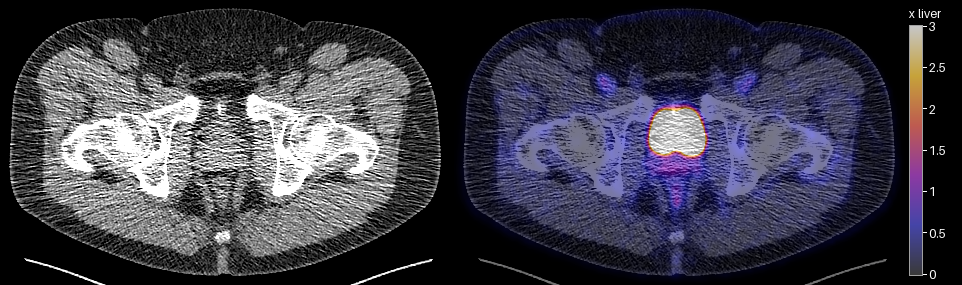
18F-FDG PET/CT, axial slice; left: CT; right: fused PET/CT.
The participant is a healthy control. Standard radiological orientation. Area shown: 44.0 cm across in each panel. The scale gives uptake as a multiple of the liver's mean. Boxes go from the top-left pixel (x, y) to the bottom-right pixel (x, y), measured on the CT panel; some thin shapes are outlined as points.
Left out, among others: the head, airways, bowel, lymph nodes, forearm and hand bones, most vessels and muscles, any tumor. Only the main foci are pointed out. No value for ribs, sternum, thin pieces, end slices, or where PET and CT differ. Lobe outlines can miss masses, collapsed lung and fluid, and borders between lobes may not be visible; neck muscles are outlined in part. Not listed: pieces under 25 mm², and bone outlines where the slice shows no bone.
Pelvic level.
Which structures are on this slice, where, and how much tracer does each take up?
[{"structure": "urinary bladder", "location": "(208, 120) to (228, 135)"}, {"structure": "left femoral artery", "location": "(293, 72) to (300, 82)"}, {"structure": "right femoral artery", "location": "(144, 75) to (153, 83)"}, {"structure": "left femoral vein", "location": "(279, 75) to (293, 91)"}, {"structure": "right femoral vein", "location": "(151, 80) to (161, 89)"}, {"structure": "left gluteus maximus", "location": "(244, 172) to (390, 254)", "uptake": "mean uptake 0.2 times the liver's"}, {"structure": "right gluteus maximus", "location": "(48, 169) to (200, 253)", "uptake": "mean uptake 0.2 times the liver's"}, {"structure": "right gluteus medius", "location": "(48, 118) to (63, 139)"}, {"structure": "left iliopsoas", "location": "(302, 73) to (352, 119)", "uptake": "mean uptake 0.2 times the liver's"}, {"structure": "right iliopsoas", "location": "(107, 77) to (138, 102)", "uptake": "mean uptake 0.2 times the liver's"}, {"structure": "left acetabulum, superior pubic ramus and ischium", "location": "outline (251, 93) (271, 103) (298, 110) (295, 123) (284, 127) (283, 145) (292, 147) (309, 160) (313, 169) (293, 193) (273, 194) (276, 174) (273, 138) (270, 127) (263, 120) (250, 119) (245, 112) (245, 98)", "uptake": "mean uptake 0.3 times the liver's"}, {"structure": "right acetabulum, superior pubic ramus and ischium", "location": "outline (188, 95) (201, 100) (200, 111) (195, 120) (181, 122) (173, 129) (166, 164) (169, 193) (164, 197) (153, 196) (142, 189) (136, 175) (128, 171) (133, 161) (158, 149) (161, 142) (157, 127) (145, 122) (144, 113) (178, 103)", "uptake": "mean uptake 0.4 times the liver's"}, {"structure": "coccyx or lowest sacrum", "location": "(214, 232) to (229, 242)"}, {"structure": "left femur", "location": "(290, 113) to (379, 174)", "uptake": "mean uptake 0.2 times the liver's"}, {"structure": "right femur", "location": "(61, 113) to (151, 171)", "uptake": "mean uptake 0.2 times the liver's"}]
Increased uptake in or close to the urinary bladder lies at (195, 107) to (252, 156); peak over 3 x liver, where the scale ends. The bladder's area of uptake on PET is larger than its outline on the CT.